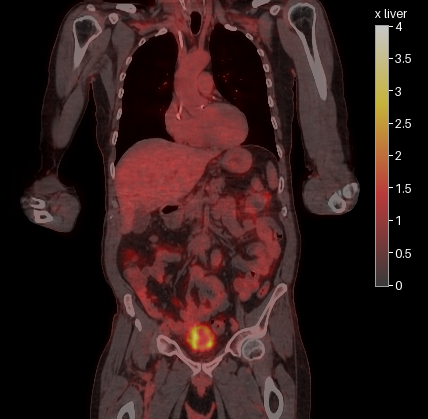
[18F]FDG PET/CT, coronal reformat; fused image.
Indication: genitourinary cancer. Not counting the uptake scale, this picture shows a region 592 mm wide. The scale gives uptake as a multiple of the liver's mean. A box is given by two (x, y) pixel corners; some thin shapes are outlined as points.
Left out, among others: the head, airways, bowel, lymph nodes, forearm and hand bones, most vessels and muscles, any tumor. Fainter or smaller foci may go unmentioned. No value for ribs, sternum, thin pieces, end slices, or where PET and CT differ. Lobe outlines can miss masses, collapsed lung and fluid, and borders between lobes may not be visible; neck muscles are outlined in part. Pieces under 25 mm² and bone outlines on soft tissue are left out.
The plane lies in the middle of the trunk.
| Structure | Location | Uptake |
|---|---|---|
| urinary bladder | (192, 330)-(211, 354) | peak uptake 3.3 times the liver's mean |
| gallbladder | (132, 209)-(149, 235) | mean uptake 0.5 times the liver's |
| liver | (116, 139)-(219, 235) | here 1.0 times the whole liver's mean |
| left lower lobe | (244, 108)-(278, 159) | mean uptake 0.1 times the liver's |
| right lower lobe | (116, 119)-(172, 162) | mean uptake 0.1 times the liver's |
| right middle lobe | (120, 95)-(171, 125) | mean uptake 0.2 times the liver's |
| left upper lobe | (208, 26)-(267, 118) | mean uptake 0.2 times the liver's |
| right upper lobe | (124, 35)-(177, 97) | mean uptake 0.2 times the liver's |
| pancreas | (185, 196)-(201, 219) and (205, 179)-(223, 197) and (196, 189)-(203, 197) | mean uptake 0.6 times the liver's |
| spleen | (266, 164)-(277, 188) | mean uptake 0.6 times the liver's |
| stomach | (219, 149)-(251, 175) and (164, 212)-(183, 229) | mean uptake 0.7 times the liver's |
| left thyroid lobe | (203, 7)-(205, 14) | - |
| right thyroid lobe | (181, 10)-(190, 21) | - |
| myocardium | outline (220, 101) (235, 105) (245, 114) (248, 123) (248, 134) (245, 140) (237, 146) (220, 147) (210, 143) (200, 125) (199, 120) (205, 122) (208, 129) (219, 141) (234, 142) (242, 137) (244, 134) (244, 122) (235, 110) (226, 106) (209, 106) (209, 104) (219, 103) | mean uptake 0.6 times the liver's |
| right atrium | (164, 98)-(193, 140) | mean uptake 0.9 times the liver's |
| left ventricle | (199, 105)-(243, 141) | mean uptake 0.8 times the liver's |
| right ventricle | (186, 119)-(209, 146) | mean uptake 0.9 times the liver's |
| aorta | (174, 53)-(209, 115) and (199, 252)-(204, 261) | mean uptake 0.9 times the liver's |
| left iliac artery | (231, 318)-(235, 323) | - |
| right iliac or femoral artery | (161, 322)-(165, 329) | - |
| left iliac vein | (232, 322)-(237, 332) | - |
| right external iliac or femoral vein | (163, 327)-(168, 334) | - |
| portal and splenic vein | (196, 195)-(216, 203) | - |
| pulmonary artery | (197, 73)-(213, 93) | mean uptake 1.0 times the liver's |
| left gluteus medius | (275, 302)-(290, 340) | mean uptake 0.2 times the liver's |
| left gluteus minimus | (270, 303)-(281, 345) | mean uptake 0.3 times the liver's |
| left iliopsoas | outline (271, 293) (270, 301) (254, 324) (251, 326) (239, 326) (237, 318) (238, 306) (242, 309) (244, 315) (248, 314) and (256, 353)-(273, 384) | mean uptake 0.2 times the liver's |
| right iliopsoas | (136, 309)-(160, 343) and (132, 349)-(148, 367) | mean uptake 0.3 times the liver's |
| left ilium, acetabulum and pubic bone | outline (280, 283) (284, 283) (286, 289) (272, 305) (271, 311) (267, 316) (266, 332) (260, 337) (251, 337) (245, 343) (241, 355) (232, 355) (231, 352) (226, 352) (212, 369) (211, 376) (208, 376) (203, 370) (203, 363) (211, 362) (215, 357) (223, 353) (228, 341) (239, 330) (255, 326) | mean uptake 0.5 times the liver's |
| right acetabulum and pubic bone | outline (159, 335) (165, 335) (170, 340) (173, 340) (188, 359) (198, 362) (201, 366) (199, 371) (194, 374) (193, 369) (177, 355) (167, 355) (160, 352) (157, 346) | mean uptake 0.5 times the liver's |
| right ilium | (123, 293)-(134, 315) and (136, 319)-(140, 329) | mean uptake 0.4 times the liver's |
| left clavicle | (252, 0)-(267, 6) | mean uptake 0.2 times the liver's |
| right clavicle | (117, 4)-(135, 12) | mean uptake 0.2 times the liver's |
| left femur | (264, 377)-(283, 418) and (243, 338)-(264, 359) | mean uptake 0.2 times the liver's |
| right femur | (117, 400)-(134, 418) | mean uptake 0.1 times the liver's |
| left humerus | outline (296, 3) (311, 4) (314, 9) (314, 41) (325, 76) (325, 100) (320, 96) (315, 83) (302, 40) (288, 20) (290, 7) and (342, 183)-(356, 198) | mean uptake 0.1 times the liver's |
| right humerus | (73, 13)-(101, 69) | mean uptake 0.1 times the liver's |
| left scapula | (270, 6)-(279, 14) | - |
| right scapula | (109, 13)-(117, 22) and (88, 4)-(94, 12) | - |
| right ribs | (156, 28)-(166, 36) and (139, 38)-(144, 46) and (126, 57)-(131, 63) and (120, 73)-(125, 80) and (119, 88)-(122, 97) and (117, 108)-(120, 119) and (112, 132)-(117, 144) and (110, 164)-(114, 178) | - |
| left ribs | (225, 25)-(236, 30) and (245, 34)-(252, 40) and (257, 50)-(263, 56) and (263, 64)-(267, 71) and (266, 79)-(271, 87) and (267, 97)-(272, 106) and (272, 117)-(276, 129) and (276, 145)-(281, 157) and (279, 177)-(283, 192) and (283, 208)-(285, 213) | - |
Increased uptake in or close to the urinary bladder lies at (187, 327)-(200, 349), (204, 328)-(208, 333) and (206, 337)-(213, 348); brightest of these: peak uptake 3.3 times the liver's mean.